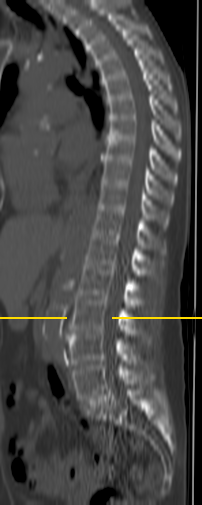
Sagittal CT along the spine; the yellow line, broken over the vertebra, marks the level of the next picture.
The line runs through the body of L3.
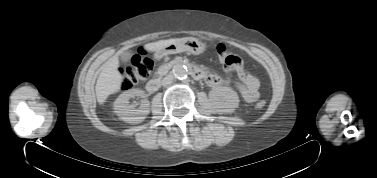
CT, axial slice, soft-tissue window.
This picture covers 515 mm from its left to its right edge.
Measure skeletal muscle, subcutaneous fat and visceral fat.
Subcutaneous fat: 164 cm²
Skeletal muscle: 118 cm², mean density 17 HU
Visceral fat: 74 cm²